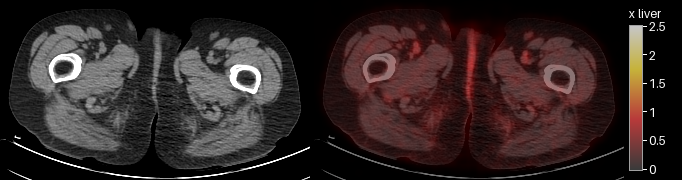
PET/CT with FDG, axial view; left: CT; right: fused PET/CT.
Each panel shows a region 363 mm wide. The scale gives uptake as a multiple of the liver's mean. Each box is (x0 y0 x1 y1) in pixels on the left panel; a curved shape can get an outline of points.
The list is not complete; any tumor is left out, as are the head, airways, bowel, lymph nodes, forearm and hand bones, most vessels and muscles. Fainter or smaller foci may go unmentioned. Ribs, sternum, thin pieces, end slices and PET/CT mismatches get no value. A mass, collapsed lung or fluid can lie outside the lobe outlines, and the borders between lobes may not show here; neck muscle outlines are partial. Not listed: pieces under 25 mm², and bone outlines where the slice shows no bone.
Upper thighs.
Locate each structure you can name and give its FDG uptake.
Structures:
Left gluteus maximus: (191 105 260 154); mean uptake 0.2 times the liver's
Right gluteus maximus: (47 99 113 147); mean uptake 0.2 times the liver's
Left femur: (230 64 260 93); mean uptake 0.2 times the liver's
Right femur: (49 54 81 82); mean uptake 0.2 times the liver's